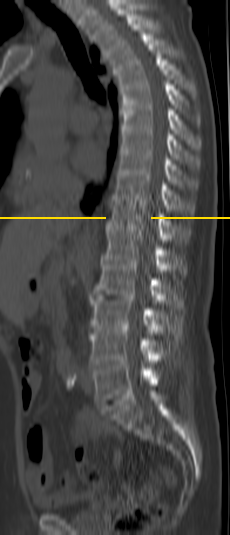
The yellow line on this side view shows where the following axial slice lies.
The slice is at T12.
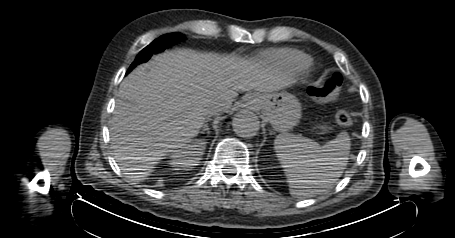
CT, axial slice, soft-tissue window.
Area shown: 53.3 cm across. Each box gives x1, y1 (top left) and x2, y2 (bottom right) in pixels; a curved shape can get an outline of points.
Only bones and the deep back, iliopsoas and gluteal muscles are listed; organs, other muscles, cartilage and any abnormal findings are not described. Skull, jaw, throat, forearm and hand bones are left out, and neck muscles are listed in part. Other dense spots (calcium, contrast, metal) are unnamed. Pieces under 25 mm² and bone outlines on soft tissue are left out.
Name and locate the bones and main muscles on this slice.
[{"structure": "T12 vertebra", "location": "x1=210 y1=138 x2=248 y2=188"}, {"structure": "left 6th rib", "location": "x1=341 y1=66 x2=347 y2=72"}, {"structure": "left 7th rib", "location": "x1=360 y1=85 x2=367 y2=101"}, {"structure": "left 8th rib", "location": "x1=362 y1=122 x2=368 y2=136"}, {"structure": "left 9th rib", "location": "x1=357 y1=151 x2=365 y2=163"}, {"structure": "left 10th rib", "location": "x1=336 y1=177 x2=349 y2=190"}, {"structure": "left 11th rib", "location": "x1=296 y1=200 x2=314 y2=206"}, {"structure": "left 12th rib", "location": "x1=248 y1=174 x2=262 y2=191"}, {"structure": "right 7th rib", "location": "x1=115 y1=68 x2=124 y2=83"}, {"structure": "right 8th rib", "location": "x1=107 y1=99 x2=113 y2=111"}, {"structure": "right 9th rib", "location": "x1=103 y1=127 x2=108 y2=141"}, {"structure": "right 10th rib", "location": "x1=108 y1=157 x2=118 y2=173"}, {"structure": "right 11th rib", "location": "x1=144 y1=189 x2=162 y2=197"}, {"structure": "right 12th rib", "location": "x1=197 y1=167 x2=211 y2=184"}, {"structure": "sternum", "location": "x1=233 y1=28 x2=257 y2=42"}, {"structure": "left humerus", "location": "x1=409 y1=156 x2=429 y2=177"}, {"structure": "right humerus", "location": "x1=28 y1=171 x2=49 y2=193"}, {"structure": "left deep back muscles", "location": "x1=231 y1=190 x2=283 y2=214"}, {"structure": "right deep back muscles", "location": "x1=177 y1=186 x2=223 y2=208"}]